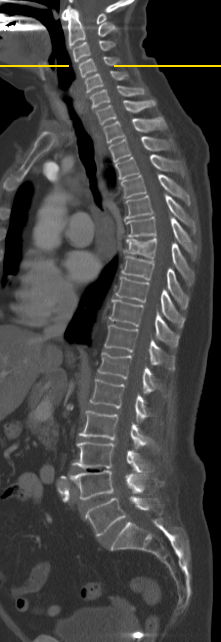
The yellow line on this side view shows where the following axial slice lies.
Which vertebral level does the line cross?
The slice is at C4.
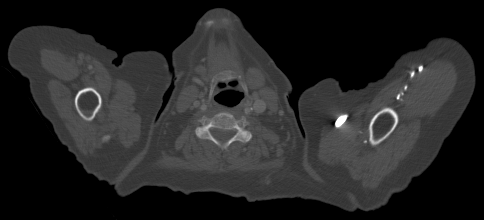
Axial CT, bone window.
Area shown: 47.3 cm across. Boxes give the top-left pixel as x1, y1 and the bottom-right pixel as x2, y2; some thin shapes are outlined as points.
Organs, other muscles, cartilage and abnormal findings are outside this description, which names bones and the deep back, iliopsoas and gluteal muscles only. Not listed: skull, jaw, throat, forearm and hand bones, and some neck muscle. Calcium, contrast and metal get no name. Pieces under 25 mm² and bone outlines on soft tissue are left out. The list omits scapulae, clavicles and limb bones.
C4 vertebra at x1=195 y1=112 x2=248 y2=144 and x1=225 y1=131 x2=251 y2=147.